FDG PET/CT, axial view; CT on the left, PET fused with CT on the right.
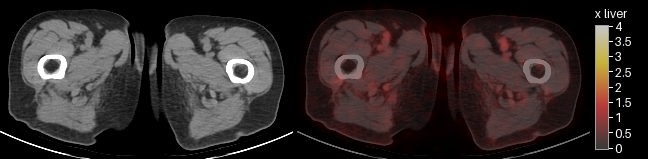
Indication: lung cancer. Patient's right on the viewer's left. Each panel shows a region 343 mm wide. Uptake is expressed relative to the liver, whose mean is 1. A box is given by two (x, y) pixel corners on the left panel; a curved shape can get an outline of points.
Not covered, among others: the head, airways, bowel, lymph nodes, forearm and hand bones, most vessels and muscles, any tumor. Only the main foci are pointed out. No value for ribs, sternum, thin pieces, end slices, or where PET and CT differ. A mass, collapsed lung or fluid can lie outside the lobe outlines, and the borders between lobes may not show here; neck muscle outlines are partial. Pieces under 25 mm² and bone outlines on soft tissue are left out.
Upper thighs.
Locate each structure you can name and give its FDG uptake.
[{"structure": "left gluteus maximus", "location": "(192, 95)-(244, 135)", "uptake": "mean uptake 0.2 times the liver's"}, {"structure": "right gluteus maximus", "location": "(38, 95)-(94, 129)", "uptake": "mean uptake 0.3 times the liver's"}, {"structure": "left femur", "location": "(226, 59)-(253, 83)", "uptake": "mean uptake 0.2 times the liver's"}, {"structure": "right femur", "location": "(37, 54)-(66, 78)", "uptake": "mean uptake 0.2 times the liver's"}]